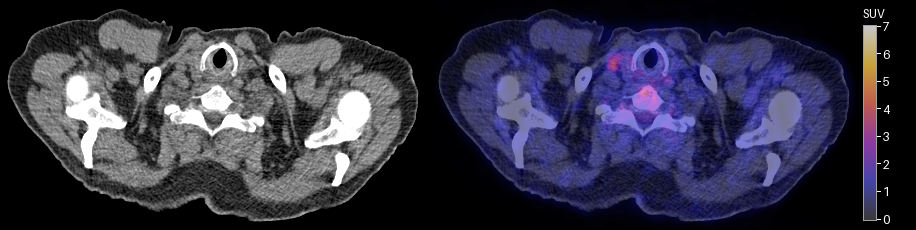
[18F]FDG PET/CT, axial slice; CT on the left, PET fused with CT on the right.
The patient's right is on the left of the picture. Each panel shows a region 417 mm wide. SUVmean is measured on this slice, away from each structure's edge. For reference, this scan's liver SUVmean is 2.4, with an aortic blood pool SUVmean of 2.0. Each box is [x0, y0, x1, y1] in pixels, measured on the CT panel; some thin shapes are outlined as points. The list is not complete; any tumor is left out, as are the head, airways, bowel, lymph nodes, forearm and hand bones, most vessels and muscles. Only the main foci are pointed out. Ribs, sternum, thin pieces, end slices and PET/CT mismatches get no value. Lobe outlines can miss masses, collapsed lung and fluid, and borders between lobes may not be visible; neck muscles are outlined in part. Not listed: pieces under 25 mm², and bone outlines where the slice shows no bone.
The slice passes through the thoracic inlet.
| Structure | Location | Uptake |
|---|---|---|
| left deep back muscles | [217, 130, 247, 164] | SUVmean 1.2 |
| right deep back muscles | [172, 127, 202, 158] | SUVmean 1.1 |
| left clavicle | [269, 65, 285, 93] | - |
| right clavicle | [144, 67, 160, 94] | SUVmean 1.1 |
| left humerus | [335, 90, 370, 129] | SUVmean 0.6 |
| right humerus | [64, 74, 92, 103] | SUVmean 0.6 |
| left scapula | outline 334,116 347,128 361,130 356,138 338,146 349,164 336,185 333,184 337,168 333,148 313,148 306,144 309,136 328,127 | SUVmean 0.9 |
| right scapula | outline 92,91 98,95 100,105 120,116 124,123 118,128 99,130 91,148 92,164 87,167 81,140 88,125 70,116 66,107 84,99 | SUVmean 0.8 |
| vertebrae (parts of two levels) | [198, 85, 231, 109] and [171, 110, 205, 126] and [221, 114, 254, 132] | SUVmean 2.3 |
| right rib | [164, 105, 179, 113] | - |
| left rib | [251, 116, 262, 124] | - |